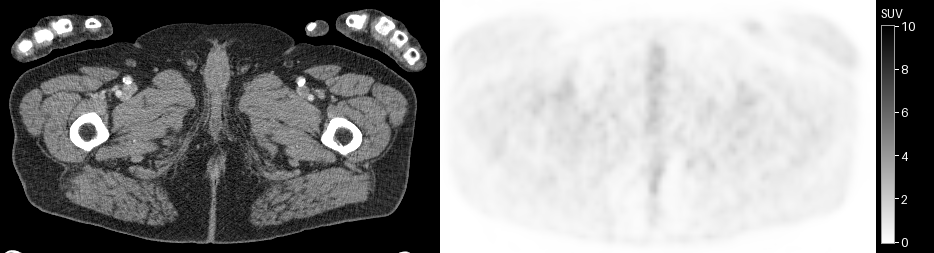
FDG PET/CT, transverse slice; left: CT; right: PET, darker meaning more uptake.
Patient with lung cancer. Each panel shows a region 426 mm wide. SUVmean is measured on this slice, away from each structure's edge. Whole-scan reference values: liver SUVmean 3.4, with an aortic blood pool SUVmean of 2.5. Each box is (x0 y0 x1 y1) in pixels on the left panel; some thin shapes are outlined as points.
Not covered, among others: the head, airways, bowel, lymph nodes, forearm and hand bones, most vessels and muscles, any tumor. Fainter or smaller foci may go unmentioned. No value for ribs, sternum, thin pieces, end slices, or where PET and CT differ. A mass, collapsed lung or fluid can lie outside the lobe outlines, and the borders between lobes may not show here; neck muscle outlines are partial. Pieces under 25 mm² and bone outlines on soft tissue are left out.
Level of the upper thighs, below the pelvic bones.
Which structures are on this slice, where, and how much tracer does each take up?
Structures:
Left gluteus maximus: (255 168 368 224); SUVmean 0.7
Right gluteus maximus: (66 168 172 221); SUVmean 0.7
Left femur: (321 117 361 154); SUVmean 0.9
Right femur: (70 112 109 150); SUVmean 0.8